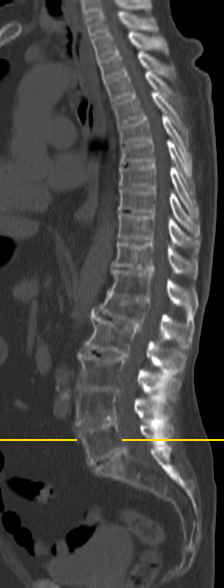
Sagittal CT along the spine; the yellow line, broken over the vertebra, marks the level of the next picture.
The line runs through the body of L5.
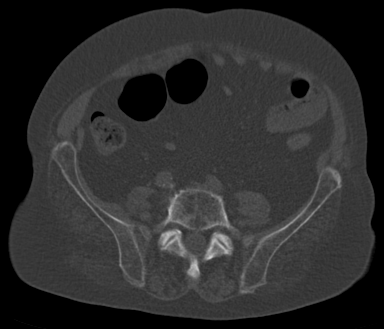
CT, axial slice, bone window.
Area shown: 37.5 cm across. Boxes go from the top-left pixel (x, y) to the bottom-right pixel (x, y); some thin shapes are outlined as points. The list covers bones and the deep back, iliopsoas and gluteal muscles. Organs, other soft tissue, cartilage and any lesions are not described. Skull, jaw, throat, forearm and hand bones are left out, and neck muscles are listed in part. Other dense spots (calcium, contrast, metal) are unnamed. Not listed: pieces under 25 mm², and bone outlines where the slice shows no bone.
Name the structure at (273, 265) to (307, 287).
Left gluteus maximus.
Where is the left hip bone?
Outline (327, 165) (338, 171) (341, 186) (272, 254) (264, 274) (266, 283) (256, 287) (254, 292) (239, 292) (242, 270) (255, 252) (259, 239) (286, 225) (307, 206) (315, 192) (319, 171).
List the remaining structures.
Right iliacus: (96, 199) to (126, 218)
Right hip bone: outline (62, 140) (69, 140) (75, 148) (78, 178) (90, 198) (111, 216) (132, 227) (143, 256) (143, 286) (135, 286) (125, 279) (113, 233) (76, 193) (56, 160) (51, 158) (54, 145)
Right gluteus maximus: (70, 251) to (117, 287)
Left deep back muscles: (202, 262) to (235, 298)
Sacrum: (139, 225) to (150, 239) and (242, 236) to (252, 246)
Right psoas: (127, 187) to (149, 212)
L5 vertebra: (158, 188) to (238, 235) and (164, 236) to (186, 256) and (204, 237) to (227, 259) and (187, 254) to (198, 276)
Right gluteus medius: outline (54, 177) (64, 183) (78, 204) (109, 233) (115, 247) (112, 255) (99, 252) (93, 244) (74, 233) (56, 212) (50, 196)
Right deep back muscles: (148, 254) to (186, 298)
Left psoas: (236, 191) to (267, 222)
Left gluteus medius: (275, 196) to (340, 267)